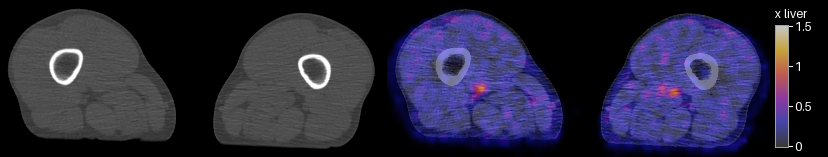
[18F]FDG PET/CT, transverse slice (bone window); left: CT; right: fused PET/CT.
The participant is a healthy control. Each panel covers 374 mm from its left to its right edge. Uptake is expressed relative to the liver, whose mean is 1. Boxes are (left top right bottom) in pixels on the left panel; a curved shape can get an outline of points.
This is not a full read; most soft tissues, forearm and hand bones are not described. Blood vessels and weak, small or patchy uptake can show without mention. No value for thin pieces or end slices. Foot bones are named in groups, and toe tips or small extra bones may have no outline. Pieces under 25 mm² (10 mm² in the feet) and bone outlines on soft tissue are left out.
Thighs.
Left femur, (297 53 331 89), mean uptake 0.1 times the liver's. The right femur is at (48 47 83 85), mean uptake 0.1 times the liver's.